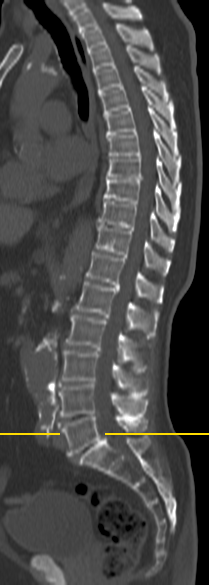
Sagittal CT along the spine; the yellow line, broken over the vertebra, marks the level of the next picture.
Level: L5.
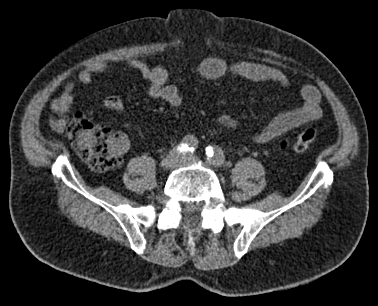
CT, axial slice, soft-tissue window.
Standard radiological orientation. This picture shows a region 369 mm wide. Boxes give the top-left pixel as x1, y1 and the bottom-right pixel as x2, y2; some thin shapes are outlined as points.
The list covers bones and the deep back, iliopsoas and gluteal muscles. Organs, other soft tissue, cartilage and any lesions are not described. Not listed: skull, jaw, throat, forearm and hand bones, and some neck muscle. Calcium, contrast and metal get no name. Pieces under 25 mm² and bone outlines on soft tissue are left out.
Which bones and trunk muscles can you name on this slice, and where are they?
[{"structure": "L5 vertebra", "location": "x1=164 y1=165 x2=222 y2=202 and x1=203 y1=216 x2=217 y2=232 and x1=163 y1=219 x2=177 y2=229"}, {"structure": "left ilium", "location": "outline 320,160 331,170 333,178 330,184 323,184 296,206 267,221 249,242 246,252 238,258 234,243 252,210 269,213 291,202 306,187"}, {"structure": "right ilium", "location": "outline 60,154 66,157 72,173 87,191 113,207 131,207 131,216 145,239 142,253 132,249 123,227 108,210 52,172 53,162"}, {"structure": "sacrum", "location": "x1=210 y1=207 x2=251 y2=224 and x1=132 y1=205 x2=156 y2=226 and x1=158 y1=208 x2=176 y2=221"}, {"structure": "left deep back muscles", "location": "x1=198 y1=236 x2=231 y2=267"}, {"structure": "right deep back muscles", "location": "x1=149 y1=230 x2=186 y2=266"}, {"structure": "left gluteus medius", "location": "x1=254 y1=188 x2=326 y2=247"}, {"structure": "right gluteus medius", "location": "x1=55 y1=185 x2=125 y2=242"}, {"structure": "left psoas", "location": "x1=230 y1=159 x2=263 y2=195"}, {"structure": "left iliacus", "location": "outline 306,176 308,176 303,186 282,204 269,209 255,206 258,200 272,194 285,196 293,193"}, {"structure": "right psoas", "location": "x1=126 y1=157 x2=156 y2=190"}, {"structure": "right iliacus", "location": "x1=89 y1=187 x2=125 y2=202"}]